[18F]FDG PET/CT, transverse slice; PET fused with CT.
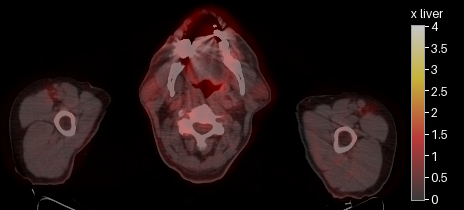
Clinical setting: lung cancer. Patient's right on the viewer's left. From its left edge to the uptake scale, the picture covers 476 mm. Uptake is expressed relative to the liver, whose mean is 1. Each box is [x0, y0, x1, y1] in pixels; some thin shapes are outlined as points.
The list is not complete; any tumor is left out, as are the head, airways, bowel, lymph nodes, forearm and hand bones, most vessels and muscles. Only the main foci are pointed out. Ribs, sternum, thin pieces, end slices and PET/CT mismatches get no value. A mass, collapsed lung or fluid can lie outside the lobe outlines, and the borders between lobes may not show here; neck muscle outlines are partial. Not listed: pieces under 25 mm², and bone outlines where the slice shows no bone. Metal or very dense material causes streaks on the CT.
Level of the upper cervical spine.
Left humerus, [334, 126, 356, 152], mean uptake 0.3 times the liver's. Right humerus, [54, 110, 74, 136], mean uptake 0.3 times the liver's. Cervical vertebrae (parts of two levels) at [193, 105, 210, 114] and outline 191,112 199,118 207,118 210,113 220,116 214,120 222,127 222,132 206,137 203,140 205,146 201,149 191,133 181,133 179,130 179,124 183,120 188,121.